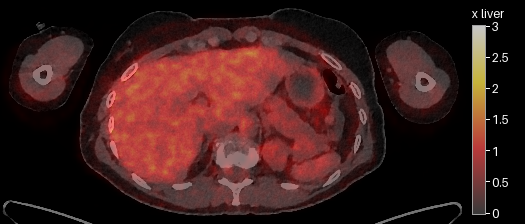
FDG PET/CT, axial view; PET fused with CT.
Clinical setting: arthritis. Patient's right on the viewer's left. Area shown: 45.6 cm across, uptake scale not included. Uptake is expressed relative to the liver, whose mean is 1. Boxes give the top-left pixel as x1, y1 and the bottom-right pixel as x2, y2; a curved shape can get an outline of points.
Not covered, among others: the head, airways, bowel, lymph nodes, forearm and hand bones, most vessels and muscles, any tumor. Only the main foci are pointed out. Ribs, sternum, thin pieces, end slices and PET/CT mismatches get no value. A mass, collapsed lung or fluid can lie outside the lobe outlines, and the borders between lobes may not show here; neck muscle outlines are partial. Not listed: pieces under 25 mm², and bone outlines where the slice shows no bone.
The slice passes through the abdomen.
| Structure | Location | Uptake |
|---|---|---|
| left adrenal gland | x1=265 y1=123 x2=272 y2=135 | - |
| right adrenal gland | x1=203 y1=136 x2=212 y2=152 | - |
| left kidney | x1=264 y1=139 x2=291 y2=172 | - |
| right kidney | x1=193 y1=159 x2=198 y2=165 | - |
| liver | x1=115 y1=47 x2=301 y2=182 | mean uptake on this slice 1.1 times the whole liver's mean |
| pancreas | x1=269 y1=96 x2=327 y2=158 | mean uptake 0.7 times the liver's |
| spleen | x1=296 y1=154 x2=340 y2=181 | mean uptake 0.7 times the liver's |
| stomach | x1=285 y1=63 x2=323 y2=104 | mean uptake 0.3 times the liver's |
| aorta | x1=239 y1=114 x2=258 y2=135 | mean uptake 0.8 times the liver's |
| inferior vena cava | x1=201 y1=117 x2=228 y2=135 | mean uptake 0.7 times the liver's |
| portal and splenic vein | x1=183 y1=99 x2=205 y2=112 | - |
| left deep back muscles | x1=241 y1=181 x2=297 y2=205 | mean uptake 0.3 times the liver's |
| right deep back muscles | x1=177 y1=180 x2=231 y2=202 | mean uptake 0.3 times the liver's |
| left humerus | x1=416 y1=71 x2=435 y2=92 | mean uptake 0.3 times the liver's |
| right humerus | x1=32 y1=63 x2=53 y2=84 | mean uptake 0.2 times the liver's |
| vertebra | x1=217 y1=146 x2=257 y2=168 and x1=218 y1=178 x2=251 y2=205 | - |
| right ribs | x1=121 y1=63 x2=136 y2=80 and x1=106 y1=92 x2=114 y2=107 and x1=109 y1=117 x2=113 y2=131 and x1=111 y1=141 x2=117 y2=157 and x1=132 y1=174 x2=150 y2=188 and x1=172 y1=183 x2=191 y2=188 | - |
| left ribs | x1=322 y1=54 x2=341 y2=68 and x1=351 y1=83 x2=361 y2=97 and x1=360 y1=109 x2=365 y2=123 and x1=354 y1=135 x2=361 y2=153 and x1=323 y1=169 x2=339 y2=187 and x1=281 y1=183 x2=298 y2=189 | - |